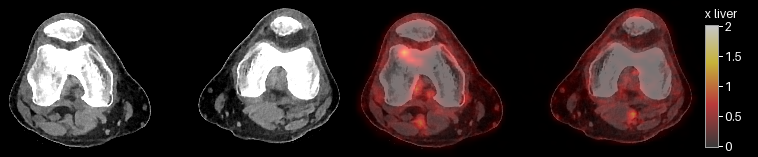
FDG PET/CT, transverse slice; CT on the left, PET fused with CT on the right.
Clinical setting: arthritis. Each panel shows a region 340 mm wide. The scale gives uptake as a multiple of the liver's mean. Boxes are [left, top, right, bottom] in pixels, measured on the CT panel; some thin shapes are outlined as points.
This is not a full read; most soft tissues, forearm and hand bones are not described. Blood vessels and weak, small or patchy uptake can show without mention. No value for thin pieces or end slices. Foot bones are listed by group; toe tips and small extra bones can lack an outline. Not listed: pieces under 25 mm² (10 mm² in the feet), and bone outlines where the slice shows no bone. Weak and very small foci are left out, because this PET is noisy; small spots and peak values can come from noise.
Level of the knees.
| Structure | Location | Uptake |
|---|---|---|
| left femur | [238, 41, 320, 99] | mean uptake 0.1 times the liver's |
| right femur | [27, 43, 112, 106] | mean uptake 0.2 times the liver's |
| left patella | [270, 15, 301, 34] | mean uptake 0.1 times the liver's |
| right patella | [44, 18, 83, 40] | mean uptake 0.1 times the liver's |